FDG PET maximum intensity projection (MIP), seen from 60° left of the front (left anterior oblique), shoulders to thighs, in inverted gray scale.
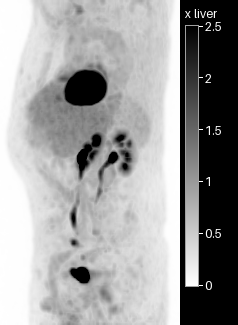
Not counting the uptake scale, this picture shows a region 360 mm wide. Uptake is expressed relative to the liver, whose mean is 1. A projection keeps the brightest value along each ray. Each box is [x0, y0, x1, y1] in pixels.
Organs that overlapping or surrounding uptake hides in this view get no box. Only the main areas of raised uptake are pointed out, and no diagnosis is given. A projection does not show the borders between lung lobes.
Heart [46, 62, 108, 108]: peak above 2.5 times the liver's mean, the top of the scale. Liver [25, 79, 115, 160]: projected value about 1.1 x the liver's mean. The spleen is at [111, 92, 152, 150], projected value about 0.7 x the liver's mean. Left kidney, [105, 124, 139, 178], peak above 2.5 times the liver's mean, the top of the scale. Right kidney [72, 129, 109, 173]: peak above 2.5 times the liver's mean, the top of the scale. The urinary bladder is at [66, 267, 94, 285], peak above 2.5 times the liver's mean, the top of the scale.
Further areas of uptake project over the abdomen or pelvis at [70, 212, 76, 225]; peak above 2.5 times the liver's mean, the top of the scale.